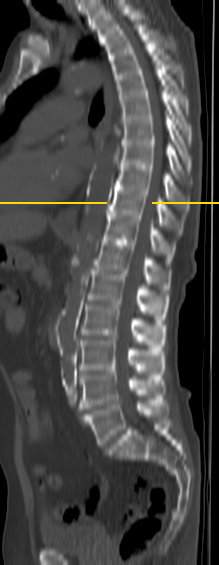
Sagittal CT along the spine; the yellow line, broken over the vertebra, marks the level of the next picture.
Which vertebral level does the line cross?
The slice is at T10.
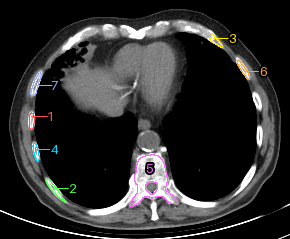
Transverse CT slice, soft-tissue window.
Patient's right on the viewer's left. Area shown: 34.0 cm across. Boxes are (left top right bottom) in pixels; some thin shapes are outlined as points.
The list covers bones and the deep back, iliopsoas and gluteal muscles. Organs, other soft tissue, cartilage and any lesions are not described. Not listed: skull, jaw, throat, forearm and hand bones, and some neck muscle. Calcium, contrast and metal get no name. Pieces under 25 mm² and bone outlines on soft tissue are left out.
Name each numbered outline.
1: right 7th rib
2: right 9th rib
3: left 5th rib
4: right 8th rib
5: T10 vertebra
6: left 6th rib
7: right 6th rib
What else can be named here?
Part of T9: (151 203 157 219)
Left 7th rib: (253 93 261 110)
Left 8th rib: (257 127 261 146)
Left 9th rib: (234 166 255 195)
Left 10th rib: outline 170,181 181,195 195,201 215,204 209,207 202,207 184,202 169,188 168,184
Right 5th rib: (63 43 69 50)
Right 10th rib: outline 130,181 133,183 135,191 126,204 117,210 104,214 89,213 91,210 108,208 121,201 130,190
Sternum: (126 27 144 38)
Left deep back muscles: (158 203 196 218)
Right deep back muscles: (117 204 150 220)